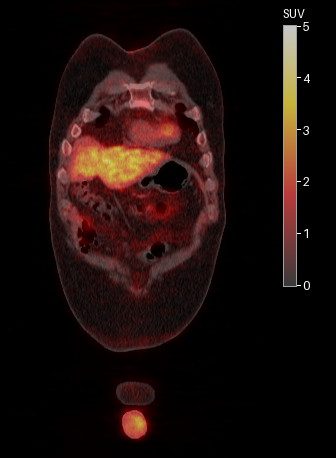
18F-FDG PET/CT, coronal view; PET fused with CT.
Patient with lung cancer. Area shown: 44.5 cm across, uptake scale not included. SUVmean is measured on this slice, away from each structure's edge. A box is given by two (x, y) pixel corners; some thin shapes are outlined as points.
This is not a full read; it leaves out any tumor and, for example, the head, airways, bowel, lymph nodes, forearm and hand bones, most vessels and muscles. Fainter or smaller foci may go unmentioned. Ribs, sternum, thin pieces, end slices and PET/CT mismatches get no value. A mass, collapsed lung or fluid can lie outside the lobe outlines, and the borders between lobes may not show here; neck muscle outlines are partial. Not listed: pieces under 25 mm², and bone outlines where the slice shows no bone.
The plane lies in the front part of the trunk.
On this slice:
- Liver: (67, 137)-(171, 189); SUVmean 2.7
- Right middle lobe: (99, 118)-(105, 123)
- Left upper lobe: (178, 116)-(196, 134)
- Stomach: (139, 160)-(190, 192); SUVmean 0.1, well below the liver
- Myocardium: (172, 130)-(176, 138)
- Right ventricle: (131, 122)-(171, 145); SUVmean 1.4, below the liver
- Sternum: (129, 83)-(154, 110)
- Right ribs: (83, 109)-(87, 121) and (72, 126)-(80, 136) and (62, 141)-(71, 153) and (57, 169)-(63, 175)
- Left ribs: (194, 107)-(198, 119) and (197, 133)-(204, 144) and (207, 154)-(210, 164)